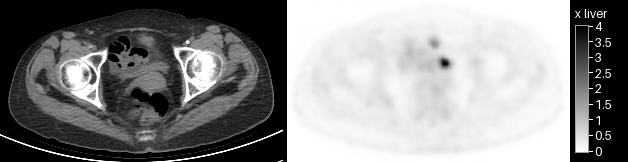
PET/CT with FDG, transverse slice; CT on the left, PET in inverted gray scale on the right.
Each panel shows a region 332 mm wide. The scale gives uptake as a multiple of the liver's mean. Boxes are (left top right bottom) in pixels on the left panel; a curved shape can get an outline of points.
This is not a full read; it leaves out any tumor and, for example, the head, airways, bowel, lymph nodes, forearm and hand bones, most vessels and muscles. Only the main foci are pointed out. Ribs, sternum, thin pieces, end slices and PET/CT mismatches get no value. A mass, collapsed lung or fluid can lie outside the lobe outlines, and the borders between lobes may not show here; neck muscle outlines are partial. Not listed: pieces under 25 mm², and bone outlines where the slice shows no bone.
Pelvic level.
| Structure | Location | Uptake |
|---|---|---|
| urinary bladder | (156 64 166 69) | - |
| left external iliac or femoral artery | (186 37 193 43) | - |
| right femoral artery | (86 42 90 47) | - |
| right external iliac or femoral vein | (91 44 96 51) | - |
| left gluteus maximus | outline 249,83 249,93 221,115 173,137 164,136 165,128 185,113 231,94 | mean uptake 0.3 times the liver's |
| right gluteus maximus | outline 32,90 111,123 122,129 128,139 120,140 46,113 33,101 | mean uptake 0.3 times the liver's |
| left gluteus medius | (236 54 250 87) | - |
| right gluteus medius | (30 54 45 90) | mean uptake 0.3 times the liver's |
| left gluteus minimus | (226 49 237 77) | - |
| right gluteus minimus | (44 64 60 89) | - |
| left iliopsoas | (192 31 216 49) | mean uptake 0.3 times the liver's |
| right iliopsoas | (65 39 87 54) | - |
| left hip bone around the acetabulum | outline 185,47 198,51 195,59 189,61 188,67 202,79 213,83 206,90 183,102 186,95 185,77 174,50 | mean uptake 0.4 times the liver's |
| right hip bone around the acetabulum | (73 51 106 107) | mean uptake 0.5 times the liver's |
| left femur | (192 50 222 82) | mean uptake 0.1 times the liver's |
| right femur | (60 58 90 91) | mean uptake 0.2 times the liver's |